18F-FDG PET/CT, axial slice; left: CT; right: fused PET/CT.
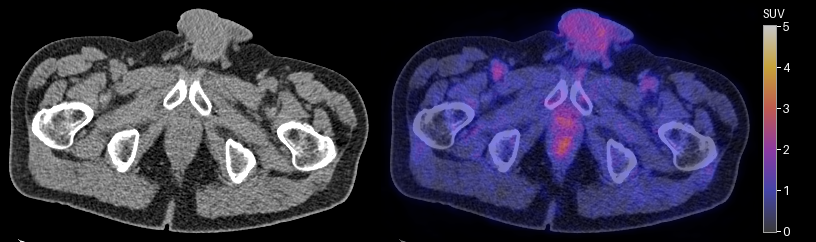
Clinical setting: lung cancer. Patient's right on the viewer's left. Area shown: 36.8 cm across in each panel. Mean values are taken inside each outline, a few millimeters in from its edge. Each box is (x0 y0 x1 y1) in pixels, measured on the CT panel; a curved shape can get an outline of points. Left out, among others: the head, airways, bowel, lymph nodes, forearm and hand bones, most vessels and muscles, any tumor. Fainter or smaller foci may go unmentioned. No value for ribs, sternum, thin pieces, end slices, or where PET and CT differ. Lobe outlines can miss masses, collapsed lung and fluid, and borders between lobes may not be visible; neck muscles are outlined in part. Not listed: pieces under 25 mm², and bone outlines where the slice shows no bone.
Pelvis.
On this slice:
Left femoral artery: (270 81 275 86)
Left gluteus maximus: (198 176 324 217); SUVmean about 0.8
Right gluteus maximus: (31 147 153 206); SUVmean about 0.6
Left iliopsoas: (281 93 303 117); SUVmean about 0.9
Right iliopsoas: (74 73 106 100); SUVmean about 0.9
Left ischium: (225 139 255 183); SUVmean about 0.9
Left pubic bone: (190 81 210 118); SUVmean about 1.2
Right ischium: (108 130 138 170); SUVmean about 1.0
Right pubic body: (164 79 186 109); SUVmean about 1.4
Left femur: (277 121 334 170); SUVmean about 0.6
Right femur: (32 102 93 148); SUVmean about 0.6